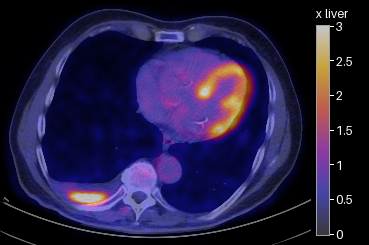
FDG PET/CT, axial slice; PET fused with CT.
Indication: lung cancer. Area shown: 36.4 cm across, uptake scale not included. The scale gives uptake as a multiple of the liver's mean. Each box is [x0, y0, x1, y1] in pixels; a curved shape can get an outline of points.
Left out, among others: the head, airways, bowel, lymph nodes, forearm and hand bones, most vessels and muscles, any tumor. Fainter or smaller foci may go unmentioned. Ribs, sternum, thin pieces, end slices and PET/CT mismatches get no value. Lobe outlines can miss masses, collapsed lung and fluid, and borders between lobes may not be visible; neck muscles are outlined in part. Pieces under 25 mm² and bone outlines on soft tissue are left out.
The slice passes through the chest.
[{"structure": "lower lobe of the left lung", "location": "[162, 123, 264, 212]", "uptake": "about 0.4 x liver"}, {"structure": "lower lobe of the right lung", "location": "[42, 73, 162, 182]", "uptake": "about 0.3 x liver"}, {"structure": "middle lobe of the right lung", "location": "[60, 32, 161, 96]", "uptake": "about 0.2 x liver"}, {"structure": "upper lobe of the left lung", "location": "outline 205,38 226,38 250,50 258,59 266,74 268,88 264,125 258,122 241,123 255,94 255,77 252,71 217,46 201,43", "uptake": "about 0.3 x liver"}, {"structure": "heart muscle", "location": "outline 221,62 233,62 241,67 247,79 246,95 239,113 227,128 213,136 200,137 195,131 210,129 219,124 233,108 240,91 239,77 230,68 219,71 203,89 191,85 192,81", "uptake": "about 1.7 x liver"}, {"structure": "left atrium", "location": "[168, 106, 195, 131]", "uptake": "about 0.9 x liver"}, {"structure": "right atrium", "location": "[133, 61, 167, 120]", "uptake": "about 0.8 x liver"}, {"structure": "left ventricle", "location": "[180, 69, 239, 129]", "uptake": "about 1.2 x liver"}, {"structure": "right ventricle", "location": "[171, 48, 221, 81]", "uptake": "about 0.8 x liver"}, {"structure": "aorta", "location": "[158, 155, 181, 183]", "uptake": "about 0.8 x liver"}, {"structure": "left paraspinal muscles", "location": "[141, 209, 177, 224]", "uptake": "about 0.5 x liver"}, {"structure": "right paraspinal muscles", "location": "[101, 206, 133, 221]", "uptake": "about 0.8 x liver"}, {"structure": "sternum", "location": "[155, 31, 183, 41]"}, {"structure": "vertebrae (parts of two levels)", "location": "[122, 163, 155, 203] and [125, 202, 154, 218]"}, {"structure": "right ribs", "location": "[56, 56, 66, 76] and [45, 87, 53, 106] and [38, 117, 44, 137] and [37, 149, 47, 178] and outline 121,187 124,189 124,194 108,208 98,210 78,208 81,205 103,201 115,194"}, {"structure": "left ribs", "location": "[268, 80, 274, 102] and [265, 118, 273, 135] and [252, 148, 263, 172] and outline 242,185 244,186 243,190 225,209 212,218 199,218 208,215 222,205 and [153, 189, 173, 210]"}]
There is a focus of increased uptake in the chest, right of the midline, next to a right rib (peak above the display maximum of 3 x liver), at [68, 190, 108, 204].